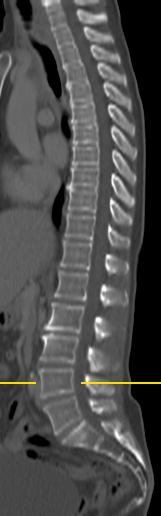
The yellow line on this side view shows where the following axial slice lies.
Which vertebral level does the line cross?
Level: L4.
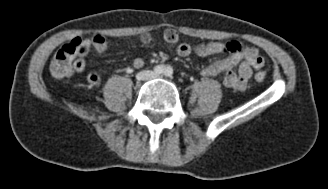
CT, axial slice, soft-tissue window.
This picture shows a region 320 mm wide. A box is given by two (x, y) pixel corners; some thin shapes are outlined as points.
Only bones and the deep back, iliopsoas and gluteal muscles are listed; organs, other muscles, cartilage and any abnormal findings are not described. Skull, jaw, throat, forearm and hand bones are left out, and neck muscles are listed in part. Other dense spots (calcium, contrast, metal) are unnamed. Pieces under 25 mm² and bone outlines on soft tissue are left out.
On this slice:
L4 vertebra: (128, 78)-(184, 151)
Left ilium: outline (277, 78) (285, 83) (281, 96) (237, 117) (213, 139) (206, 136) (214, 118) (244, 106) (261, 95)
Left deep back muscles: (160, 129)-(205, 163)
Right deep back muscles: (98, 123)-(148, 159)
Left psoas: (191, 80)-(219, 114)
Right psoas: (105, 75)-(131, 111)